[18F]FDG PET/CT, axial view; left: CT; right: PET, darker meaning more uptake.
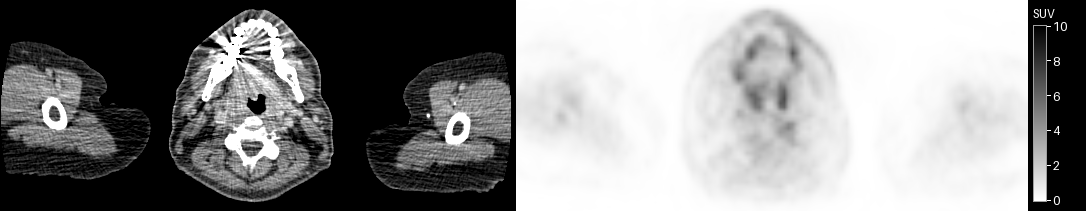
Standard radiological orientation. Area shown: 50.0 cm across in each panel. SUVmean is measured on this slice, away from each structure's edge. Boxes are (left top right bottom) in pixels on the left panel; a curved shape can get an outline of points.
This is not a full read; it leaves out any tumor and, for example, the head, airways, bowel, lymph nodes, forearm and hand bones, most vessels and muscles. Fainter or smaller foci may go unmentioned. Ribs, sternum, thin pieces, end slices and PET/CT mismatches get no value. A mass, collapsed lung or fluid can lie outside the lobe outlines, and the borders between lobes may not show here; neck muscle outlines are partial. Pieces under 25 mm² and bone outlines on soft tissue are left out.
Level of the upper cervical spine.
[{"structure": "left humerus", "location": "(446 111 470 144)", "uptake": "SUVmean 1.2"}, {"structure": "right humerus", "location": "(42 96 66 129)", "uptake": "SUVmean 1.4"}, {"structure": "cervical vertebrae (parts of two levels)", "location": "(245 117 261 125) and (224 124 278 170)", "uptake": "SUVmean 2.4"}]
There is a focus of increased uptake at the level of the upper neck, left of the midline, in front of the spine (peak SUV 6.9 in this picture), at (259 81 272 110). There is a focus of increased uptake at the level of the upper neck, over 4 cm in front of the spine (peak SUV 6.6 in this picture), at (272 40 282 66). Focal uptake at the level of the upper neck, over 4 cm in front of the spine, at (229 37 248 61): peak SUV 6.1 in this picture. Focal uptake at the level of the upper neck, right of the midline, in front of the spine, at (229 83 250 111): peak SUV 6.0 in this picture. There is a focus of increased uptake at the level of the upper neck, over 4 cm in front of the spine (peak SUV 5.5 in this picture), at (218 63 229 81).